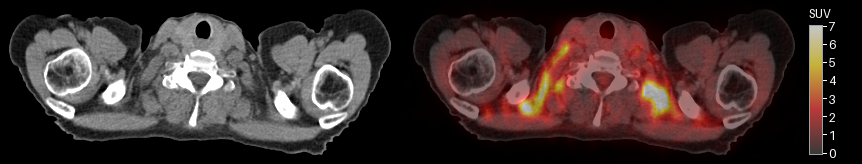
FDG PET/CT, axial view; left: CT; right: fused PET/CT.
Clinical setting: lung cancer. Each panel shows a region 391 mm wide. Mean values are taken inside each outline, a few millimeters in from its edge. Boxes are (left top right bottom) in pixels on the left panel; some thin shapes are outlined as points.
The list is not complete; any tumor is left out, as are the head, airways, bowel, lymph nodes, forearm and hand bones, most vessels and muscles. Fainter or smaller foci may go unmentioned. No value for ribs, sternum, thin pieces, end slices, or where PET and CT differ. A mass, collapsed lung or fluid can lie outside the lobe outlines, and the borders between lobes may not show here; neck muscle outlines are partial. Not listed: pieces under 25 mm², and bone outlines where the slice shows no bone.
Level of the lower cervical spine.
Left lobe of the thyroid: (211 28 222 52). Right lobe of the thyroid at (180 26 194 46). Left paraspinal muscles (part), (203 91 229 121), mean SUV 1.1. Right paraspinal muscles (part) (161 90 189 118): mean SUV 0.9. The left clavicle is at (275 90 297 118), mean SUV 1.0. Right clavicle, (101 79 125 104), mean SUV 1.1. The left humerus is at (311 64 353 112), mean SUV 0.4. Right humerus (44 48 91 96): mean SUV 0.4. The left scapula is at (320 112 346 128), mean SUV 0.6. Right scapula (48 99 73 118): mean SUV 0.6. Vertebrae (parts of three levels) at (190 50 214 58) and outline 186,56 190,61 215,62 220,70 232,70 235,75 223,77 220,86 203,94 201,91 212,76 203,70 189,70 186,78 194,88 190,90 175,80 174,69 166,69 166,62 183,62 and (163 75 175 87) and (226 81 234 89) and (190 104 197 124).
There is a focus of increased uptake in the lower neck, far left of the midline (peak above the display maximum of SUV 7), at (235 76 276 120). Increased uptake in the lower neck, far right of the midline covers (113 40 167 118) (peak above the display maximum of SUV 7). A focus of increased uptake lies in the lower neck, left of the midline, in front of the spine, at (229 46 235 53); SUV up to 3.1 here. There is a focus of increased uptake in the left arm or shoulder (SUV up to 3.0 here), at (291 117 300 124).